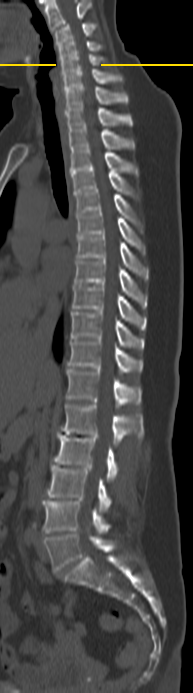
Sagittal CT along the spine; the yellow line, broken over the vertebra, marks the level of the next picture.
The line runs through the body of C5.
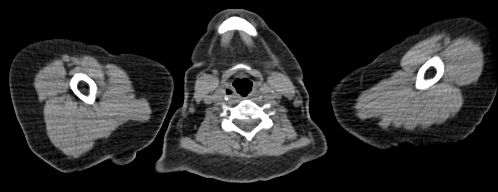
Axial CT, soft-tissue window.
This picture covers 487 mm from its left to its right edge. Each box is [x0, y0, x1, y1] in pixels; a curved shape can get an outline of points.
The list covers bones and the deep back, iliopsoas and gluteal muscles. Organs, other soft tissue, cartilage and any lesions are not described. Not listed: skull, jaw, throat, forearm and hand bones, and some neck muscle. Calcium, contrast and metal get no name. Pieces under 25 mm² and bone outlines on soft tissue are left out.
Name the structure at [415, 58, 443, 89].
Left humerus.
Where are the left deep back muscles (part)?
At [255, 132, 273, 149].
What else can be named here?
Right deep back muscles (part): [214, 135, 236, 151]
C5 vertebra: [221, 101, 274, 140]
Right humerus: [71, 73, 97, 104]